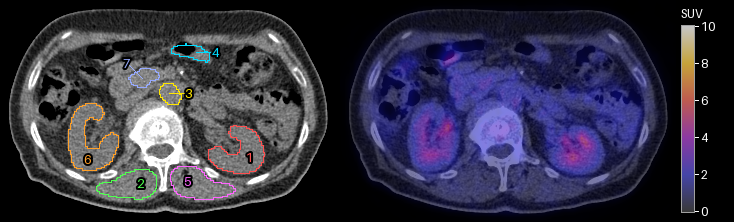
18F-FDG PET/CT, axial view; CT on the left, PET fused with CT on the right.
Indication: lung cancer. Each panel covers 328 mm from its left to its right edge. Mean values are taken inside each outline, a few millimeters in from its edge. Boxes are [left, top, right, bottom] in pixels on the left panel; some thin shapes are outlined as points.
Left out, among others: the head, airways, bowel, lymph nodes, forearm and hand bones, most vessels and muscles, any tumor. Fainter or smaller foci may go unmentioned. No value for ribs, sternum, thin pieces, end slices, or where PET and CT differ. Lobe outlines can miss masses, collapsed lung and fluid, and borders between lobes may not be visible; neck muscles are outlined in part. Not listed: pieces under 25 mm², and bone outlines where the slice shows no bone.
Abdomen.
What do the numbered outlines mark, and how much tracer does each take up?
1: left kidney, mean SUV 2.9
2: right paraspinal muscles, mean SUV 0.9
3: aorta, mean SUV 2.1
4: stomach with its contents
5: left paraspinal muscles, mean SUV 0.9
6: right kidney, mean SUV 2.7
7: pancreas, mean SUV 1.9
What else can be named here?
IVC: [116, 94, 139, 110]; mean SUV 1.6
Right psoas muscle: [125, 140, 132, 151]
Vertebra: outline 162,108 176,114 181,121 181,150 198,160 196,164 179,161 168,165 166,190 159,188 159,169 142,159 145,154 142,148 130,137 140,118; mean SUV 2.1
Right ribs: [30, 61, 39, 87] and [31, 121, 42, 148] and [66, 169, 84, 179] and [100, 171, 116, 177]
Left ribs: [293, 68, 306, 84] and [299, 121, 307, 145] and [205, 168, 218, 177] and [248, 174, 269, 184]
Increased uptake in or close to the left kidney lies at [228, 152, 238, 161] and [239, 135, 249, 147]; highest among them: SUV up to 4.9 here. On PET there is increased uptake at [86, 153, 95, 156] and [103, 123, 110, 133], in or next to the right kidney (highest among them: SUV up to 4.8 here).